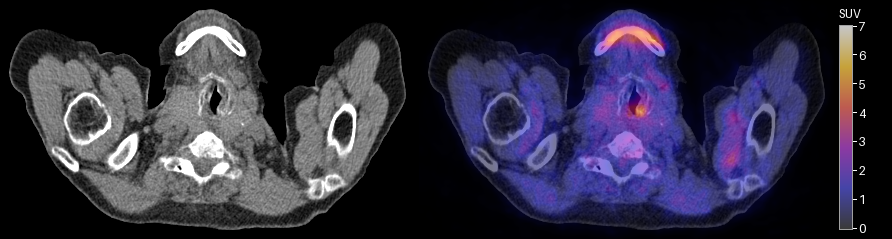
PET/CT with FDG, transverse slice; left: CT; right: fused PET/CT.
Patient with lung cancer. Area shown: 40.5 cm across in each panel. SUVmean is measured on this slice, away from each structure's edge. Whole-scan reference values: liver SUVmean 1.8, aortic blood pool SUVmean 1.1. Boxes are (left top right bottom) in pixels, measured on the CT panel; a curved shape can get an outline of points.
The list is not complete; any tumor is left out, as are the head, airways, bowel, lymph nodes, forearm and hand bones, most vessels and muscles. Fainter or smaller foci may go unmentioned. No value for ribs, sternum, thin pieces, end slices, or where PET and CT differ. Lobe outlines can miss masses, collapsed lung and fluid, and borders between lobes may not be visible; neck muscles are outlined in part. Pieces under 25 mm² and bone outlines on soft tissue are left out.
Level of the lower cervical spine.
The left deep back muscles (part) are at (206 178 231 200), SUVmean about 1.5. Right deep back muscles (part), (166 175 193 197), SUVmean about 1.4. Left clavicle: (305 179 323 192). Right clavicle (107 132 138 168): SUVmean about 0.8. Left humerus, (327 104 355 158), SUVmean about 0.5. The right humerus is at (64 93 111 145), SUVmean about 0.5. The left scapula is at (306 174 345 193). The right scapula is at (53 148 78 172). The vertebrae (parts of three levels) are at (198 132 219 140) and (188 137 237 162) and (165 157 201 180) and (215 163 228 173) and (212 168 225 173) and (228 169 241 177) and (198 175 210 182), SUVmean about 2.0.
An area of increased uptake lies at the level of the lower neck, over 4 cm in front of the spine, near the midline, covering (182 24 245 49); peak SUV 5.1 in this picture. There is a focus of increased uptake at the level of the lower neck, left of the midline, in front of the spine (peak SUV 4.9 in this picture), at (205 98 230 120). Focal uptake in the left arm or shoulder, at (305 145 319 166): peak SUV 3.4 in this picture. Focal uptake in the left arm or shoulder, at (311 113 319 123): peak SUV 3.0 in this picture.